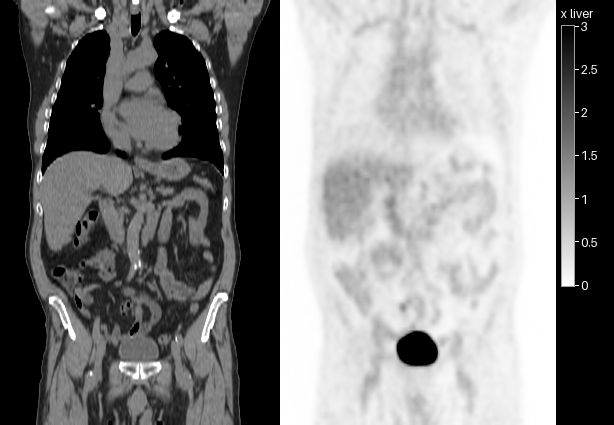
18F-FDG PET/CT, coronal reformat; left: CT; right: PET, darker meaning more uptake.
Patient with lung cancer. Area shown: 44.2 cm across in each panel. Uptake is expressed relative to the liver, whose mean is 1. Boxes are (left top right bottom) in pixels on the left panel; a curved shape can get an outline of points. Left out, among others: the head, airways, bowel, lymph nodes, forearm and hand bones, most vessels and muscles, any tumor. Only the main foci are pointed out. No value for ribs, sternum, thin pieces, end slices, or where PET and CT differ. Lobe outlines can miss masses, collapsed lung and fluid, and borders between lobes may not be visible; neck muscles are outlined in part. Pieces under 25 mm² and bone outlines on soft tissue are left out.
The plane lies in the middle of the trunk.
Urinary bladder, (119 337 157 361), peak over 3 x liver, where the scale ends. Liver (42 150 132 249): mean uptake on this slice 1.0 times the whole liver's mean. The left lower lobe is at (163 137 222 171), mean uptake 0.1 times the liver's. The right lower lobe is at outline 72,134 96,134 97,137 102,137 104,134 108,149 105,152 97,152 96,149 68,149 67,152 62,152 61,155 56,155 55,158 52,158 44,169 43,174 44,150 46,147 52,147 53,144 64,141 65,137 71,137, mean uptake 0.4 times the liver's. Right middle lobe (47 94 103 146): mean uptake 0.3 times the liver's. Left upper lobe, (154 31 219 143), mean uptake 0.3 times the liver's. Right upper lobe (58 31 109 96): mean uptake 0.3 times the liver's. Pancreas: (114 206 127 221) and (161 187 173 196). Stomach, (145 159 190 180), mean uptake 0.5 times the liver's. Left thyroid lobe at (142 6 148 24). Right thyroid lobe: (121 12 128 24). The myocardium is at (147 109 180 152), mean uptake 0.5 times the liver's. Left atrium, (120 100 160 140), mean uptake 0.8 times the liver's. Right atrium, (102 106 126 143), mean uptake 0.6 times the liver's. The left ventricle is at (150 112 168 143), mean uptake 0.7 times the liver's. Aorta, (126 203 144 265) and (120 47 156 74), mean uptake 0.8 times the liver's. Left external iliac or femoral artery at (175 334 182 346). The left femoral artery is at (184 369 190 380). The right external iliac artery is at (92 319 99 343). The right common iliac artery is at (127 266 135 280). Right femoral artery at (85 372 91 380). The left external iliac or femoral vein is at (171 341 183 380), mean uptake 0.7 times the liver's. Right external iliac or femoral vein: (94 337 105 380). Inferior vena cava, (110 156 125 171) and (113 134 131 152), mean uptake 0.8 times the liver's. The portal and splenic vein is at (89 187 96 190) and (156 187 160 190). Pulmonary artery (124 72 151 90): mean uptake 0.8 times the liver's. Left gluteus minimus at (215 309 223 336). Right gluteus minimus: (56 319 59 330). The left iliopsoas is at (184 306 210 377), mean uptake 0.3 times the liver's. Right iliopsoas (66 316 93 377): mean uptake 0.4 times the liver's. Left ilium outline 217,294 225,294 226,299 223,299 216,309 207,340 202,340 203,328 214,297: mean uptake 0.4 times the liver's. Left pubic bone, (140 362 160 377), mean uptake 0.6 times the liver's. Right ilium, outline 50,297 58,297 63,303 74,336 70,336 68,328 62,324 61,316 55,306 51,305, mean uptake 0.5 times the liver's. Right pubic bone (119 362 138 377): mean uptake 0.7 times the liver's. The left clavicle is at (168 9 178 21). The right clavicle is at (96 9 104 18). Right humerus at (46 6 54 15). The vertebra is at (133 0 137 2). The right ribs are at (91 25 102 30) and (72 41 77 49) and (62 62 65 68) and (56 78 60 86) and (51 94 55 102) and (45 109 50 118) and (44 122 48 130) and (40 144 45 152) and (37 172 41 183) and (37 203 41 215). Left ribs: (170 28 181 33) and (193 41 199 49) and (206 62 209 68) and (210 78 214 86) and (214 94 219 102) and (216 106 220 115) and (216 122 220 130) and (220 141 225 152) and (224 166 227 177) and (223 197 227 208).